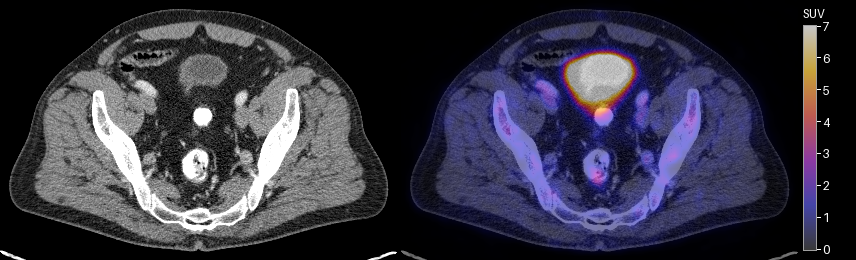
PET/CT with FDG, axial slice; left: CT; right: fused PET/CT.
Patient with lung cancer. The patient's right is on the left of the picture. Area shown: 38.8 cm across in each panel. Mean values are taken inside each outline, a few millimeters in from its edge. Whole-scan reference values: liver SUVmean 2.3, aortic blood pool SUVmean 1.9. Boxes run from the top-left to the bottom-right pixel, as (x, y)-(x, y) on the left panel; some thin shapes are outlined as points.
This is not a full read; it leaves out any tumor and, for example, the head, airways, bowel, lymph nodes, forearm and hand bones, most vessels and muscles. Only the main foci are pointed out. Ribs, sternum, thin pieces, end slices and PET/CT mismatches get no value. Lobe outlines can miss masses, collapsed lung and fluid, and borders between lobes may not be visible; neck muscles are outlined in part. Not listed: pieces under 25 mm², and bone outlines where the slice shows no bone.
Pelvic level.
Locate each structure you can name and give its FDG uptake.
Bladder (180, 56)-(226, 85): peak above the display maximum of SUV 7. Left iliac artery: (235, 92)-(246, 105). Right iliac artery at (135, 81)-(156, 95). The left iliac vein is at (235, 106)-(246, 128). Right iliac vein at (140, 93)-(156, 114). Left gluteus maximus outline (352, 170) (356, 170) (360, 191) (351, 199) (298, 212) (259, 231) (243, 231) (244, 223) (268, 209) (289, 190): mean SUV 0.6. The right gluteus maximus is at outline (46, 166) (61, 175) (102, 187) (119, 196) (150, 216) (159, 227) (159, 234) (141, 234) (94, 212) (47, 199) (38, 188) (38, 180), mean SUV 0.5. Left gluteus medius, (281, 95)-(354, 183), mean SUV 0.6. Right gluteus medius (44, 104)-(94, 174): mean SUV 0.6. Left gluteus minimus, (288, 90)-(319, 158), mean SUV 0.7. The right gluteus minimus is at outline (75, 95) (85, 98) (89, 125) (111, 153) (113, 166) (101, 162) (81, 137) (70, 114) (70, 99), mean SUV 0.7. Left iliopsoas muscle (247, 69)-(301, 132): mean SUV 0.8. The right iliopsoas muscle is at (83, 73)-(142, 132), mean SUV 0.8. The left iliac bone is at outline (288, 89) (297, 92) (299, 126) (276, 171) (263, 186) (259, 202) (251, 209) (247, 205) (247, 193) (258, 174) (261, 147) (267, 133) (283, 115), mean SUV 1.6. The right iliac bone is at outline (97, 90) (103, 95) (108, 117) (133, 141) (140, 169) (150, 190) (150, 199) (145, 205) (140, 205) (131, 181) (95, 131) (92, 101), mean SUV 1.6. The sacrum is at (151, 195)-(246, 229), mean SUV 1.1.
On PET there is increased uptake at (163, 52)-(233, 114), in or next to the bladder (peak above the display maximum of SUV 7).